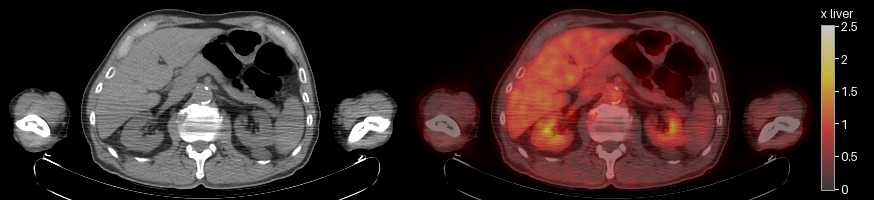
[18F]FDG PET/CT, axial view; CT on the left, PET fused with CT on the right.
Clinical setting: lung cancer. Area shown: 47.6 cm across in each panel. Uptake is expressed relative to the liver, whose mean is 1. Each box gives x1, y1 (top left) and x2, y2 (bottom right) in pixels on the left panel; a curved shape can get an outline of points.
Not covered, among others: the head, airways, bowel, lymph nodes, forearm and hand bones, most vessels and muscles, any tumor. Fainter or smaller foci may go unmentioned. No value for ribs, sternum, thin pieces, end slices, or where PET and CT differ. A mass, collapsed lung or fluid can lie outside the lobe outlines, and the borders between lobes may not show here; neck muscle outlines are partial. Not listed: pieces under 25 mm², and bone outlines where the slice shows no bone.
The slice passes through the abdomen.
Left kidney x1=234 y1=111 x2=272 y2=147: mean uptake 1.0 times the liver's. Right kidney, x1=120 y1=112 x2=163 y2=151, mean uptake 1.2 times the liver's. Liver x1=96 y1=27 x2=222 y2=136: mean uptake on this slice 1.0 times the whole liver's mean. Pancreas x1=177 y1=57 x2=218 y2=84 and x1=266 y1=104 x2=273 y2=110: mean uptake 0.7 times the liver's. The spleen is at x1=274 y1=97 x2=304 y2=152, mean uptake 0.5 times the liver's. The stomach is at x1=216 y1=29 x2=262 y2=60, mean uptake 0.3 times the liver's. The aorta is at x1=192 y1=85 x2=212 y2=102, mean uptake 0.9 times the liver's. The inferior vena cava is at x1=169 y1=86 x2=186 y2=101. The left deep back muscles are at x1=205 y1=154 x2=261 y2=182, mean uptake 0.4 times the liver's. Right deep back muscles x1=128 y1=158 x2=195 y2=183: mean uptake 0.4 times the liver's. The left psoas is at x1=221 y1=118 x2=229 y2=143. Right psoas: x1=168 y1=122 x2=178 y2=145. The left humerus is at x1=350 y1=116 x2=388 y2=140, mean uptake 0.1 times the liver's. The right humerus is at x1=16 y1=114 x2=48 y2=136, mean uptake 0.1 times the liver's. Vertebrae (parts of two levels) at x1=181 y1=105 x2=217 y2=121 and x1=182 y1=135 x2=207 y2=141 and x1=210 y1=145 x2=215 y2=151 and x1=190 y1=150 x2=210 y2=177. The right ribs are at x1=105 y1=68 x2=113 y2=78 and x1=96 y1=84 x2=101 y2=92 and x1=90 y1=113 x2=94 y2=124 and x1=108 y1=148 x2=116 y2=157 and x1=136 y1=158 x2=147 y2=161. Left ribs at x1=299 y1=68 x2=306 y2=82 and x1=303 y1=93 x2=308 y2=102 and x1=307 y1=116 x2=311 y2=125 and x1=293 y1=147 x2=300 y2=155 and x1=258 y1=161 x2=268 y2=163.